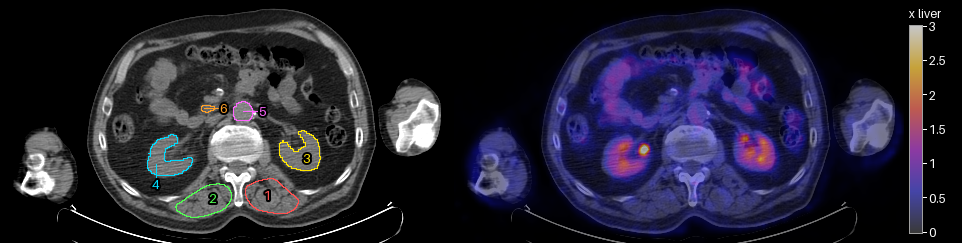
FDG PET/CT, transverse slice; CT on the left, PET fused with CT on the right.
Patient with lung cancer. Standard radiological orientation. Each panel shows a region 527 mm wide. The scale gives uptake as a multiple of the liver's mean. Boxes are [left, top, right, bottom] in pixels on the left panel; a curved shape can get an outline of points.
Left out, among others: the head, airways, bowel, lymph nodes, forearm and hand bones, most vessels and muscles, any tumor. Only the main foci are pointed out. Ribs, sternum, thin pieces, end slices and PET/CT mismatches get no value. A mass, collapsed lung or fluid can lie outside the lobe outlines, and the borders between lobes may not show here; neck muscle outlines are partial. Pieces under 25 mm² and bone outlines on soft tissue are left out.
Abdomen.
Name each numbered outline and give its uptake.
1: left paraspinal muscles, about 0.4 x liver
2: right paraspinal muscles, about 0.3 x liver
3: left kidney, about 1.5 x liver
4: right kidney, about 1.2 x liver
5: aorta, about 0.7 x liver
6: pancreas
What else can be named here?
IVC: [206, 115, 217, 121]
Left psoas muscle: [262, 150, 268, 163]
Right psoas muscle: [208, 151, 214, 165]
Left humerus: [397, 100, 438, 150]; about 0.3 x liver
Vertebrae (parts of two levels): [214, 126, 261, 142] and [238, 157, 248, 161] and [220, 167, 226, 175] and [249, 168, 254, 176] and [224, 173, 249, 206]
Right ribs: [102, 107, 109, 115] and [99, 134, 105, 149] and [122, 182, 138, 196] and [160, 197, 177, 201]
Left ribs: [351, 96, 358, 107] and [356, 128, 362, 146] and [336, 169, 350, 184] and [300, 190, 316, 194]
On PET there is increased uptake at [185, 144, 194, 154], in or next to the right kidney (peak above the display maximum of 3 x liver).